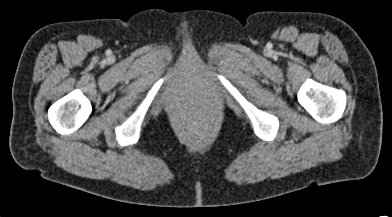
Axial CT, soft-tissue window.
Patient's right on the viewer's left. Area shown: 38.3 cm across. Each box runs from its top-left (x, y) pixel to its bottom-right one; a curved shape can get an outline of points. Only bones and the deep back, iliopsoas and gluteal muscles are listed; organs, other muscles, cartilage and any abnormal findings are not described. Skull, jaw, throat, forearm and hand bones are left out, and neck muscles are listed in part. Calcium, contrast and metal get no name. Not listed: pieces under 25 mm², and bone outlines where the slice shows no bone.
Pelvis.
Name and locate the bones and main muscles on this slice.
| Structure | Location |
|---|---|
| left inferior pubic (ischiopubic) ramus and ischium | outline (217, 76) (228, 80) (257, 110) (278, 119) (273, 139) (263, 139) (255, 133) (251, 119) |
| right inferior pubic (ischiopubic) ramus and ischium | outline (160, 79) (161, 85) (142, 117) (136, 141) (120, 144) (115, 128) (138, 109) |
| left femur | (298, 79) to (346, 123) |
| right femur | (48, 89) to (91, 134) |
| left gluteus maximus | (229, 128) to (348, 182) |
| right gluteus maximus | (45, 137) to (168, 187) |
| left iliopsoas | (288, 62) to (308, 82) |
| right iliopsoas | (78, 74) to (93, 92) |